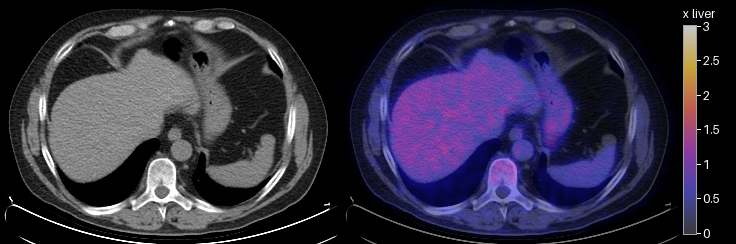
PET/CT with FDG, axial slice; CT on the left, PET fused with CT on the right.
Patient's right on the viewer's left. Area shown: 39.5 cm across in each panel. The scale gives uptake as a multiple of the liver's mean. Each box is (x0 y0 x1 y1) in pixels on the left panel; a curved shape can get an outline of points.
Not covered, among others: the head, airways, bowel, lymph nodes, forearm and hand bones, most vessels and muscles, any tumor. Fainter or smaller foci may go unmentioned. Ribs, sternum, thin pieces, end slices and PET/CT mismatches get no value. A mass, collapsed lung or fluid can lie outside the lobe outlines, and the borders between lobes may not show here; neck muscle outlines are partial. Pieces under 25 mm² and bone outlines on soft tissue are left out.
Lower chest and upper abdomen.
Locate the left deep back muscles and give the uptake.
At (167 205 212 226); mean uptake 0.3 times the liver's.
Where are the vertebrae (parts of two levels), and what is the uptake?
At (132 158 190 209) and (159 207 165 216); mean uptake 0.9 times the liver's.
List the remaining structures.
Left lower lobe: outline 201,154 204,158 204,172 214,184 222,188 247,190 257,188 264,181 266,183 252,196 233,205 210,202 201,196 193,179; mean uptake 0.3 times the liver's
Left upper lobe: (271 61 281 74)
Liver: (49 49 197 181); mean uptake on this slice 0.9 times the whole liver's mean
Spleen: (209 134 275 187); mean uptake 0.6 times the liver's
Aorta: (171 139 192 160); mean uptake 0.7 times the liver's
Stomach: outline 172,36 183,40 190,51 200,49 207,54 209,73 221,85 229,99 229,123 212,139 205,137 205,103 190,64 190,54 184,53 176,62 162,55 162,43; mean uptake 0.8 times the liver's
Right ribs: (55 45 70 61) and (40 97 44 119) and (42 148 55 175) and (84 202 125 213)
Right lower lobe: outline 153,139 157,140 157,147 149,154 138,180 124,197 110,205 91,205 82,201 68,190 59,174 60,172 75,184 94,184 113,174 140,145; mean uptake 0.4 times the liver's
Left ribs: (271 53 283 71) and (287 110 294 141) and (259 167 284 199) and (195 199 219 211)
Inferior vena cava: (137 117 162 139); mean uptake 0.8 times the liver's
Right deep back muscles: (121 204 159 225); mean uptake 0.5 times the liver's